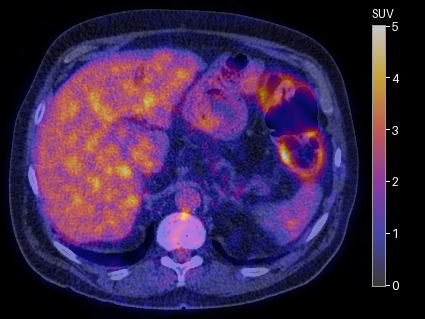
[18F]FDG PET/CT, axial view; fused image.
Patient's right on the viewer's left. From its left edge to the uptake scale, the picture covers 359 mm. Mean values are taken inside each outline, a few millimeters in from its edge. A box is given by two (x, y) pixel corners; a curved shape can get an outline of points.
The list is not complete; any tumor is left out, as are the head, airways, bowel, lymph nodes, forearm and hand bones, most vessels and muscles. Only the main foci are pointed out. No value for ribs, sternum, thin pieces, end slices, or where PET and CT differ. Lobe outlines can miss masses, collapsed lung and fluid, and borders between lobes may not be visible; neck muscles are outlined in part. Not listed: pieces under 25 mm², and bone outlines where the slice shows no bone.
Level of the lung bases and upper abdomen.
Outlined structures:
- Left adrenal: (212, 182)-(241, 205)
- Liver: (34, 47)-(205, 241); mean SUV 2.7
- Lower lobe of the left lung: (214, 242)-(224, 254)
- Lower lobe of the right lung: outline (151, 227) (153, 237) (144, 254) (127, 265) (92, 262) (72, 248) (102, 255) (135, 252) (145, 243)
- Pancreas: (254, 178)-(268, 194)
- Spleen: (254, 184)-(322, 245); mean SUV 1.6
- Stomach with its contents: (182, 65)-(256, 140); mean SUV 1.9; in or next to it: SUV up to 4.2 here
- Aorta: (174, 187)-(201, 211); mean SUV 2.0
- IVC: (136, 159)-(151, 172)
- Portal or splenic vein: (108, 122)-(139, 134) and (245, 184)-(250, 191)
- Left paraspinal muscles: (188, 266)-(245, 292); mean SUV 0.8
- Right paraspinal muscles: (117, 264)-(175, 292); mean SUV 1.0
- Vertebrae (parts of two levels): (157, 213)-(204, 249) and (191, 255)-(201, 260) and (162, 256)-(171, 260) and outline (197, 259) (201, 259) (201, 263) (185, 270) (184, 285) (179, 286) (177, 285) (179, 276) (176, 270) (162, 263) (164, 261) (165, 263) (185, 264)
- Right ribs: (35, 102)-(44, 121) and (28, 166)-(36, 192) and (54, 241)-(78, 262) and (108, 270)-(127, 278)
- Left ribs: (336, 149)-(339, 165) and (308, 213)-(327, 238) and (242, 267)-(268, 275)
Focal uptake in the lower chest or upper abdomen, left of the midline, at (282, 148)-(288, 161): peak above the display maximum of SUV 5.